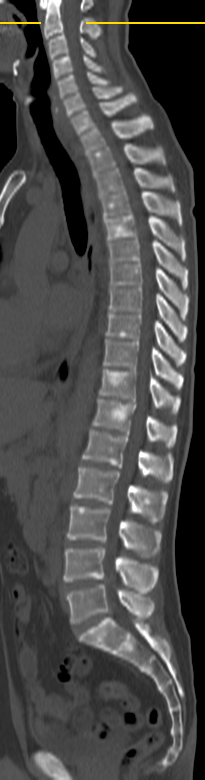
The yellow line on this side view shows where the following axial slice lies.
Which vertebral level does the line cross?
The slice is at C2.
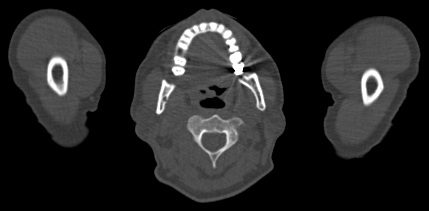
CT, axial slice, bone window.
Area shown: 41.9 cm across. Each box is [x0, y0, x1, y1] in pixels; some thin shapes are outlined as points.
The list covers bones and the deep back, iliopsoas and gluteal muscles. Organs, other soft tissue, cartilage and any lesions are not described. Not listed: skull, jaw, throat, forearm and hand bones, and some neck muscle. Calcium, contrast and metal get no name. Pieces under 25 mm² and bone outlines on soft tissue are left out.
[{"structure": "C2", "location": "[187, 115, 243, 167]"}, {"structure": "left humerus", "location": "[361, 66, 383, 106]"}, {"structure": "right humerus", "location": "[46, 54, 68, 96]"}]